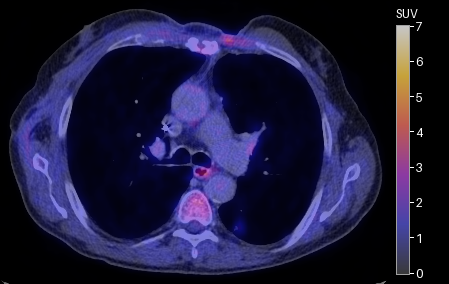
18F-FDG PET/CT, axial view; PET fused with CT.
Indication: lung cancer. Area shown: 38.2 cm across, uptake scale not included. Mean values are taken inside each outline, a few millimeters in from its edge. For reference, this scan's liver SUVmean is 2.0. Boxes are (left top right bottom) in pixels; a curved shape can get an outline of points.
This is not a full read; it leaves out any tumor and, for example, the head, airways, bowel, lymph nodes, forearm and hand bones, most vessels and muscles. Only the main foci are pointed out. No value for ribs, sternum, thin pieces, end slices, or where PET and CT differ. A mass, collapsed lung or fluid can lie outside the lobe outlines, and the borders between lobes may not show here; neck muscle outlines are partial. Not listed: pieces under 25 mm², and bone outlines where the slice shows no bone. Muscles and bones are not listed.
Thoracic level.
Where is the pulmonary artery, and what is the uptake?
At (199 112 245 173); SUVmean 1.3, below the liver.
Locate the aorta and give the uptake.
At (172 85 209 120) and (204 174 235 202); SUVmean 1.4, below the liver.
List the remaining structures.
Left lower lobe: (219 185 309 244); SUVmean 0.3, well below the liver
Right upper lobe: (67 46 203 233); SUVmean 0.3, well below the liver
Right lower lobe: outline 182,168 191,169 191,177 165,221 138,236 113,234 154,215 169,199
Left upper lobe: (213 54 322 197); SUVmean 0.4, well below the liver
A focus of increased uptake lies in the chest, left of the midline, at (225 37 233 43); peak SUV 3.5 in this picture. A focus of increased uptake lies in the chest, near the midline, next to the aorta, at (197 169 208 175); peak SUV 3.4 in this picture.